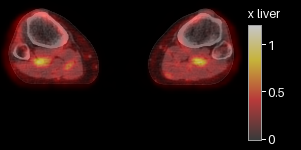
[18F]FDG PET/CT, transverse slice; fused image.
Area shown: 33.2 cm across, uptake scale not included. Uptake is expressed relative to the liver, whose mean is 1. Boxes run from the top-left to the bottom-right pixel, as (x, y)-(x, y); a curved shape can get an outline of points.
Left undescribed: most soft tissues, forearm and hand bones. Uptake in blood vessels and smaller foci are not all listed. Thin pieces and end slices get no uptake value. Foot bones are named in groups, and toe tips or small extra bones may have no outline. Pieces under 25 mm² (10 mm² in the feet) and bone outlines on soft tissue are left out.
Lower legs.
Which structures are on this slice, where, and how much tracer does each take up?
The left fibula is at (212, 41)-(231, 59), mean uptake 0.2 times the liver's. Right fibula (13, 44)-(29, 59): mean uptake 0.2 times the liver's. Left tibia, (177, 13)-(222, 48), mean uptake 0.1 times the liver's. The right tibia is at (27, 12)-(68, 48), mean uptake 0.1 times the liver's.